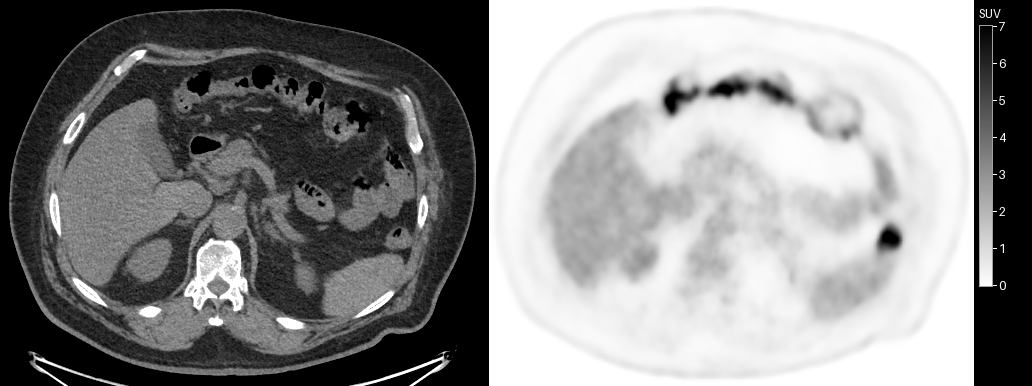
[18F]FDG PET/CT, axial view; CT on the left, PET in inverted gray scale on the right.
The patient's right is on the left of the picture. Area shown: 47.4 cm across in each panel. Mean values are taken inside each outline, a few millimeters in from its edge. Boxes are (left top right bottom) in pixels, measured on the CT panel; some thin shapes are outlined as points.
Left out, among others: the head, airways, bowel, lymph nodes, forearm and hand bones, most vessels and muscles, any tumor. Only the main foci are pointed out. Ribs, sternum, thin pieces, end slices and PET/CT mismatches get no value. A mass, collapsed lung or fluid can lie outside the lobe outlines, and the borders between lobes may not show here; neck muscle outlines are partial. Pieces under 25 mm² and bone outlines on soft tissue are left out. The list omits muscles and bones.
Abdomen.
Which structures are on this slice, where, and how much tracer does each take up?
Left adrenal gland at (263 221 286 242). Right adrenal gland: (175 218 193 225). Gallbladder, (140 126 173 174), SUVmean 0.7, well below the liver. The left kidney is at (295 261 316 293). The right kidney is at (126 238 171 280), SUVmean 2.4, similar to the liver. The liver is at (60 98 200 285), SUVmean 2.2. Pancreas (207 138 251 171) and (275 195 288 213): SUVmean 1.3, below the liver. The spleen is at (323 254 403 316), SUVmean 1.9, similar to the liver. Aorta (214 204 246 237): SUVmean 1.8, below the liver. Inferior vena cava, (180 188 211 216), SUVmean 2.0, similar to the liver. The portal and splenic vein is at outline 251,157 262,161 273,174 273,191 279,197 274,207 300,239 292,239 278,227 266,203 271,191 254,168 241,167 234,173 225,174 214,171 217,166 231,160, SUVmean 1.4, below the liver.
There is increased uptake outside the named organs at (219 79 260 96) and (268 81 303 102) (brightest of these: peak above SUV 7, the top of the scale). Uptake is also increased at (174 84 209 114) and (389 226 411 249) (brightest of these: peak above SUV 7, the top of the scale).